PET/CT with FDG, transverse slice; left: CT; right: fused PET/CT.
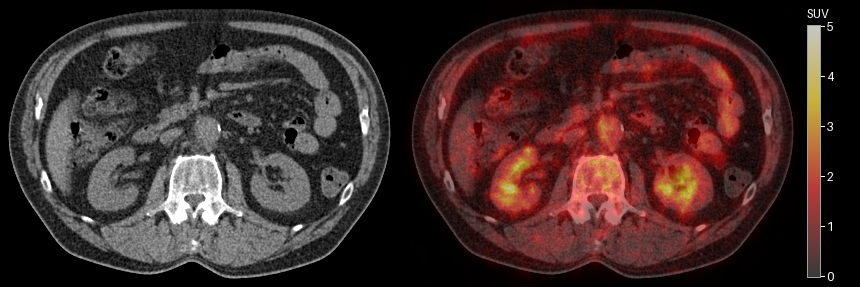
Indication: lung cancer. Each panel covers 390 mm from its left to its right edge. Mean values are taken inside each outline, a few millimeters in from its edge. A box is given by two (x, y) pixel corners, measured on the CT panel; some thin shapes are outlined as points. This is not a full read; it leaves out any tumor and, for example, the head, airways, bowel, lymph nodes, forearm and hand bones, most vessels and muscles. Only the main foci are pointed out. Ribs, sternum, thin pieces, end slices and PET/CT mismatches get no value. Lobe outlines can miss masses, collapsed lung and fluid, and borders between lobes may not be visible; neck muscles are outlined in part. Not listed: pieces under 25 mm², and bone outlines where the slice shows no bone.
Abdomen.
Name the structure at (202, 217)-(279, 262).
Left deep back muscles, SUVmean 0.7.
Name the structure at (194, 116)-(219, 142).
Aorta, SUVmean 2.1.
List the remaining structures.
Vertebrae (parts of two levels): (147, 156)-(242, 223) and (178, 211)-(185, 221) and (203, 211)-(209, 221); SUVmean 2.1
Right kidney: (88, 146)-(138, 210); SUVmean 2.3
Inferior vena cava: (160, 128)-(181, 142)
Left ribs: (360, 106)-(368, 132) and (340, 182)-(352, 204) and (294, 225)-(301, 230)
Right ribs: (37, 97)-(41, 116) and (42, 171)-(50, 190) and (82, 216)-(91, 221)
Liver: (46, 97)-(76, 190)
Right deep back muscles: (108, 217)-(188, 259); SUVmean 0.8
Pancreas: (157, 102)-(195, 127); SUVmean 1.3
Right psoas: (149, 168)-(164, 202); SUVmean 0.9
Left psoas: (228, 165)-(244, 204); SUVmean 1.0
Left kidney: (251, 153)-(310, 210); SUVmean 2.1
Increased uptake in or close to the right kidney lies at (102, 186)-(110, 191); peak SUV 4.8 in this picture.